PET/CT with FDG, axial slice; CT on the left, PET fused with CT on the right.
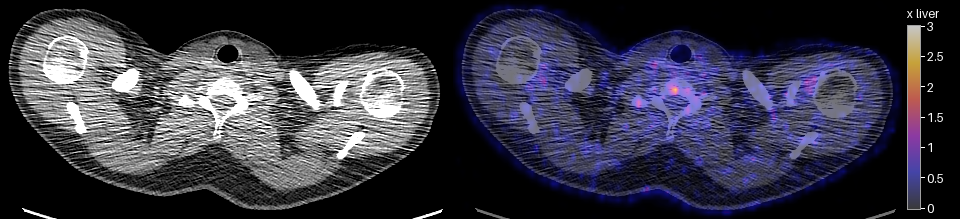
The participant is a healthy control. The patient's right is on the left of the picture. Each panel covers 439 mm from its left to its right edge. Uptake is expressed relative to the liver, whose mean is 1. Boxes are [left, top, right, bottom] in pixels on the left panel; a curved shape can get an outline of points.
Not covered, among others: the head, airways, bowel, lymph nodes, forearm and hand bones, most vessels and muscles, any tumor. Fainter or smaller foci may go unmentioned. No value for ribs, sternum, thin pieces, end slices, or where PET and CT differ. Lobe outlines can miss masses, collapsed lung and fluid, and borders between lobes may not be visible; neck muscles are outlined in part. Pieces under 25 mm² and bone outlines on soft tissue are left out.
Level of the lower cervical spine.
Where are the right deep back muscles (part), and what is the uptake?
At [185, 113, 210, 144]; mean uptake 0.4 times the liver's.
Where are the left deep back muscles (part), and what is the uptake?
At [225, 119, 250, 151]; mean uptake 0.3 times the liver's.
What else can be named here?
Left humerus: [359, 68, 404, 118]; mean uptake 0.1 times the liver's
Right thyroid lobe: [203, 59, 211, 68]
Right scapula: [66, 102, 85, 134] and [80, 76, 109, 89]; mean uptake 0.4 times the liver's
Left scapula: [325, 79, 360, 115] and [337, 131, 365, 158]; mean uptake 0.4 times the liver's
Vertebrae (parts of two levels): outline 218,79 230,79 239,85 241,96 257,93 259,98 249,100 247,109 228,115 215,126 215,119 225,116 237,104 230,95 206,94 209,84 and [180, 95, 197, 107] and [197, 96, 217, 117]; mean uptake 1.1 times the liver's
Right clavicle: [109, 68, 139, 91]; mean uptake 0.2 times the liver's
Right humerus: [43, 36, 88, 84]; mean uptake 0.1 times the liver's
Left clavicle: [289, 69, 322, 108]; mean uptake 0.3 times the liver's